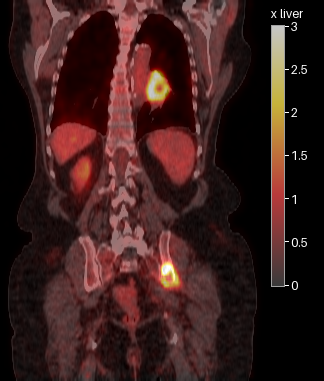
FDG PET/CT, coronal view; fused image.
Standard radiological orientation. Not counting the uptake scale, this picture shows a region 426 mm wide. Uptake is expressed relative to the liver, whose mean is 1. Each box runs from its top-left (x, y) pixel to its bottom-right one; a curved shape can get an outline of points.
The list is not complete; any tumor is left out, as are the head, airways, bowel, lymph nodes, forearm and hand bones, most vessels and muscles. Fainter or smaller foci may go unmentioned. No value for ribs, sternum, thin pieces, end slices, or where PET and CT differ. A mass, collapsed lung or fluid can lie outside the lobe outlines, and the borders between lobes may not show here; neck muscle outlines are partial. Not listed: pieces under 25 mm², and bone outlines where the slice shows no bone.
The plane lies in the back part of the trunk.
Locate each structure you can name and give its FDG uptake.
| Structure | Location | Uptake |
|---|---|---|
| right kidney | (70, 156) to (91, 186) | about 1.2 x liver |
| liver | (51, 122) to (96, 165) | mean uptake on this slice 1.0 times the whole liver's mean |
| lower lobe of the left lung | (137, 84) to (194, 140) | about 0.3 x liver |
| lower lobe of the right lung | (51, 59) to (114, 133) | about 0.3 x liver |
| upper lobe of the left lung | (137, 16) to (190, 90) | about 0.2 x liver |
| upper lobe of the right lung | (63, 12) to (117, 68) | about 0.2 x liver |
| spleen | (146, 131) to (194, 183) | about 0.8 x liver |
| aorta | (131, 44) to (151, 105) | about 0.8 x liver |
| left paraspinal muscles | (130, 190) to (161, 233) | about 0.3 x liver |
| right paraspinal muscles | (94, 206) to (114, 236) | about 0.2 x liver |
| left gluteus maximus | (185, 262) to (220, 374) | about 0.2 x liver |
| right gluteus maximus | (43, 275) to (77, 380) | about 0.3 x liver |
| left gluteus medius | (170, 234) to (190, 277) | about 0.4 x liver |
| right gluteus medius | (63, 240) to (83, 289) | about 0.3 x liver |
| left iliac bone | (159, 231) to (174, 283) | about 0.6 x liver outside the focus |
| left ischium | (169, 334) to (176, 346) | - |
| right iliac bone | (79, 237) to (99, 289) | about 0.6 x liver |
| right ischium | (92, 340) to (96, 349) | - |
| sacrum | (95, 244) to (122, 283) and (137, 247) to (159, 277) and (120, 259) to (138, 271) | about 0.6 x liver |
| left clavicle | (182, 0) to (195, 11) | - |
| left humerus | (207, 0) to (225, 18) | about 0.2 x liver |
| left scapula | outline (193, 6) (195, 9) (206, 9) (209, 18) (215, 19) (214, 27) (210, 28) (209, 34) (209, 61) (212, 78) (209, 96) (207, 96) (207, 91) (209, 90) (211, 78) (207, 58) (207, 41) (201, 28) (198, 27) (195, 21) (190, 21) (188, 18) (188, 9) (192, 9) | about 0.4 x liver |
| right scapula | outline (46, 0) (51, 0) (52, 5) (58, 12) (68, 12) (68, 15) (66, 18) (59, 18) (52, 28) (50, 40) (44, 55) (40, 59) (36, 77) (34, 74) (34, 62) (37, 50) (39, 47) (43, 47) (48, 40) (51, 33) (51, 25) (53, 24) (51, 9) | - |
| vertebrae (parts of 17 levels) | (108, 0) to (124, 8) and (136, 0) to (152, 8) and (117, 9) to (137, 27) and (119, 25) to (135, 36) and (120, 37) to (130, 49) and (117, 47) to (127, 58) and (114, 59) to (125, 71) and (112, 72) to (127, 83) and (111, 84) to (129, 96) and (109, 97) to (130, 111) and (108, 112) to (132, 124) and (107, 125) to (132, 143) and (106, 144) to (134, 155) and (108, 162) to (114, 174) and (126, 162) to (139, 174) and (99, 178) to (114, 193) and (129, 178) to (135, 186) and (114, 187) to (131, 205) and (132, 197) to (135, 202) and (111, 200) to (114, 205) and (114, 206) to (127, 224) and (109, 215) to (115, 227) and (124, 222) to (131, 233) and (135, 228) to (140, 236) and (112, 228) to (143, 246) and (119, 234) to (122, 239) | about 0.7 x liver |
| right ribs | (110, 9) to (116, 15) and (79, 16) to (88, 24) and (67, 31) to (72, 40) and (63, 47) to (66, 55) and (58, 59) to (61, 68) and (53, 75) to (57, 80) and (51, 87) to (55, 96) and (49, 106) to (52, 115) and (47, 125) to (50, 133) and (47, 147) to (50, 155) and (51, 169) to (53, 177) | - |
| left ribs | (138, 12) to (145, 21) and (174, 22) to (181, 27) and (137, 25) to (140, 30) and (184, 34) to (189, 40) and (188, 47) to (192, 52) and (190, 59) to (194, 65) and (192, 72) to (196, 80) and (193, 87) to (196, 96) and (193, 103) to (196, 111) and (196, 125) to (199, 133) and (198, 147) to (201, 155) and (133, 150) to (136, 155) and (194, 169) to (198, 177) | - |
A focus of increased uptake lies at the edge of the left iliac bone, at (161, 262) to (177, 283); peak above the display maximum of 3 x liver. Focal uptake in the chest, left of the midline, next to the lower lobe of the left lung and the upper lobe of the left lung, at (147, 69) to (169, 102): peak above the display maximum of 3 x liver.
Further areas of uptake in the abdomen or pelvis: (162, 281) to (168, 286); up to 2.8 x liver.